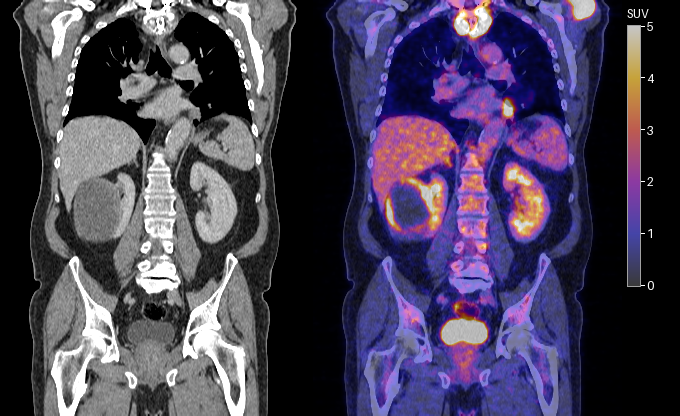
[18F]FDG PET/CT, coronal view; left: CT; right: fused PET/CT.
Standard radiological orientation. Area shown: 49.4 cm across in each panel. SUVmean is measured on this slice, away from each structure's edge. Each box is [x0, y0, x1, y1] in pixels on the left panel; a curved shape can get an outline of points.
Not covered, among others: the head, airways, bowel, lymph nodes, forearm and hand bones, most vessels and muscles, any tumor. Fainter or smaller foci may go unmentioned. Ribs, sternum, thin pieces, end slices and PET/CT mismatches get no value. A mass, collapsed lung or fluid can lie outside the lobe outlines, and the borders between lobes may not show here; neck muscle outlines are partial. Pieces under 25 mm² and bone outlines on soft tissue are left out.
The plane lies in the middle of the trunk.
[{"structure": "right adrenal gland", "location": "[128, 156, 137, 166]"}, {"structure": "urinary bladder", "location": "[128, 320, 174, 344]", "uptake": "peak above SUV 5, the top of the scale"}, {"structure": "left kidney", "location": "[190, 161, 236, 243]", "uptake": "SUVmean 3.3, above the liver"}, {"structure": "right kidney", "location": "[74, 172, 135, 237]", "uptake": "SUVmean 3.0, similar to the liver"}, {"structure": "liver", "location": "[59, 116, 140, 209]", "uptake": "SUVmean 2.7"}, {"structure": "left lower lobe", "location": "[200, 97, 251, 123] and [194, 120, 197, 125]", "uptake": "SUVmean 0.5, well below the liver"}, {"structure": "right lower lobe", "location": "outline 75,99 97,101 107,105 120,105 121,107 122,105 138,105 135,109 136,117 143,120 153,120 154,125 146,141 139,136 136,129 128,121 115,119 102,113 99,115 87,115 86,113 85,115 77,115 68,119 64,125 70,103", "uptake": "SUVmean 0.7, well below the liver"}, {"structure": "right middle lobe", "location": "[82, 92, 122, 106]"}, {"structure": "left upper lobe", "location": "[175, 13, 244, 100]", "uptake": "SUVmean 0.6, well below the liver"}, {"structure": "right upper lobe", "location": "[72, 19, 140, 100]", "uptake": "SUVmean 0.6, well below the liver"}, {"structure": "spleen", "location": "[198, 116, 254, 170]", "uptake": "SUVmean 2.2, below the liver"}, {"structure": "stomach", "location": "[194, 133, 207, 141]"}, {"structure": "left atrium", "location": "[145, 92, 177, 115]", "uptake": "SUVmean 1.6, below the liver"}, {"structure": "aorta", "location": "[164, 118, 190, 160] and [169, 45, 188, 63]", "uptake": "SUVmean 1.9, below the liver"}, {"structure": "left iliac vein", "location": "[168, 289, 181, 304]", "uptake": "SUVmean 1.5, below the liver"}, {"structure": "portal and splenic vein", "location": "[223, 146, 226, 149]"}, {"structure": "pulmonary artery", "location": "[123, 77, 153, 98] and [175, 66, 197, 80]", "uptake": "SUVmean 1.9, below the liver"}, {"structure": "left gluteus medius", "location": "[227, 266, 251, 338]", "uptake": "SUVmean 0.6"}, {"structure": "right gluteus medius", "location": "[44, 266, 73, 353]", "uptake": "SUVmean 0.7"}, {"structure": "left gluteus minimus", "location": "[218, 290, 236, 340]", "uptake": "SUVmean 0.6"}, {"structure": "right gluteus minimus", "location": "outline 75,292 79,292 84,304 83,329 69,346 60,348 71,333 75,321", "uptake": "SUVmean 0.7"}, {"structure": "left psoas", "location": "[175, 197, 196, 276]", "uptake": "SUVmean 0.8"}, {"structure": "left iliopsoas", "location": "outline 224,270 223,280 218,288 214,289 203,303 192,306 189,303 189,294 201,289 211,277 214,279 219,277", "uptake": "SUVmean 0.6"}, {"structure": "right psoas", "location": "[115, 197, 142, 276]", "uptake": "SUVmean 1.1"}, {"structure": "right iliopsoas", "location": "[81, 272, 114, 308]", "uptake": "SUVmean 0.6"}, {"structure": "left ilium and acetabulum", "location": "outline 228,253 231,253 236,259 236,263 220,294 215,311 215,318 220,327 216,330 216,333 202,333 198,334 196,338 192,338 189,344 192,349 196,350 196,357 191,355 183,357 182,349 190,315 195,307 203,304 222,284 225,270 227,269", "uptake": "SUVmean 1.3"}, {"structure": "left inferior pubic (ischiopubic) ramus", "location": "[165, 369, 175, 385]", "uptake": "SUVmean 1.2"}, {"structure": "right ilium and acetabulum", "location": "outline 72,257 77,257 83,288 110,315 118,354 117,361 103,361 105,345 97,338 85,336 82,333 85,327 86,309 84,298 68,263", "uptake": "SUVmean 1.4"}, {"structure": "right inferior pubic (ischiopubic) ramus and ischium", "location": "[125, 371, 136, 387]"}, {"structure": "sacrum", "location": "[145, 285, 172, 291]", "uptake": "SUVmean 1.3"}, {"structure": "left clavicle", "location": "[213, 0, 226, 5]"}, {"structure": "right clavicle", "location": "[64, 0, 94, 10]", "uptake": "SUVmean 0.8"}, {"structure": "left femur", "location": "[193, 330, 244, 415]", "uptake": "SUVmean 0.9"}, {"structure": "right femur", "location": "[51, 335, 105, 415]", "uptake": "SUVmean 0.9"}, {"structure": "right humerus", "location": "[45, 4, 47, 10]"}, {"structure": "left scapula", "location": "outline 227,0 244,2 248,6 251,33 261,51 262,83 260,91 257,91 258,77 245,26 238,16 228,12 226,8", "uptake": "SUVmean 1.2"}, {"structure": "right scapula", "location": "[52, 6, 81, 57] and [43, 0, 63, 3]", "uptake": "SUVmean 1.0"}, {"structure": "vertebrae (parts of 9 levels)", "location": "[145, 0, 150, 1] and [133, 0, 152, 10] and [160, 0, 179, 10] and [137, 11, 178, 31] and [148, 154, 168, 170] and [145, 174, 173, 190] and [144, 195, 175, 214] and [145, 217, 173, 237] and [162, 240, 172, 252] and [141, 242, 149, 252] and [160, 255, 167, 258] and [133, 260, 177, 284] and [171, 281, 177, 284]", "uptake": "SUVmean 2.4 outside the focus"}, {"structure": "right ribs", "location": "[117, 2, 135, 14] and [96, 22, 105, 29] and [81, 36, 88, 42] and [74, 47, 80, 55] and [71, 60, 76, 66] and [68, 73, 73, 81] and [67, 86, 71, 96] and [62, 105, 67, 115] and [56, 131, 61, 141] and [54, 157, 58, 168] and [54, 195, 58, 201]"}, {"structure": "left ribs", "location": "[181, 0, 191, 5] and [209, 17, 217, 23] and [225, 30, 232, 36] and [235, 39, 240, 48] and [238, 51, 243, 57] and [241, 64, 245, 72] and [244, 81, 249, 89] and [248, 99, 252, 110] and [252, 126, 257, 136] and [256, 154, 259, 162] and [256, 193, 259, 201]"}]
Increased uptake in or close to the left kidney lies at [194, 169, 217, 185], [200, 214, 219, 233] and [218, 197, 228, 211]; highest among them: peak above SUV 5, the top of the scale. On PET there is increased uptake at [73, 199, 81, 224], [95, 178, 127, 213] and [117, 215, 124, 222], in or next to the right kidney (highest among them: peak above SUV 5, the top of the scale).
A focus of increased uptake lies at the level of the lower neck, 18 cm left of the midline, at [255, 0, 281, 20]; peak above SUV 5, the top of the scale. Increased uptake at the edge of the spine covers [140, 6, 178, 36] (peak above SUV 5, the top of the scale). Focal uptake in the chest, left of the midline, next to the left lower lobe and the left upper lobe, at [189, 97, 200, 115]: peak above SUV 5, the top of the scale.